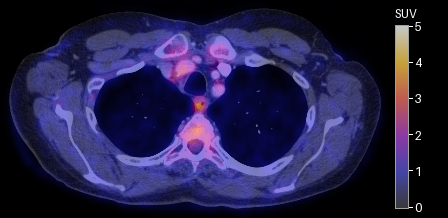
PET/CT with FDG, axial slice; fused image.
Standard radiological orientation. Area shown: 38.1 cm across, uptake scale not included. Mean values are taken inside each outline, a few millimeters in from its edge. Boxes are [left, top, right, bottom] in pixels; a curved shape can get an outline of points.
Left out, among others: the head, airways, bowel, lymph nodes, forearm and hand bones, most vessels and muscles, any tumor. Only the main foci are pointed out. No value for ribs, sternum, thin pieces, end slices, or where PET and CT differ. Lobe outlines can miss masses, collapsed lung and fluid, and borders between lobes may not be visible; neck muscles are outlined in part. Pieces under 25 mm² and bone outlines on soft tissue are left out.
The slice passes through the chest.
Outlined structures:
- Left upper lobe: [208, 65, 306, 167]; SUVmean 0.5
- Right upper lobe: [94, 66, 193, 156]; SUVmean 0.4
- Left deep back muscles: [199, 162, 224, 179]; SUVmean 0.8
- Right deep back muscles: [162, 160, 190, 177]; SUVmean 0.8
- Left clavicle: [210, 37, 235, 59]; SUVmean 1.7
- Right clavicle: [154, 35, 187, 57]; SUVmean 1.6
- Left scapula: outline 339,117 342,119 341,122 326,132 319,153 301,170 294,181 294,188 277,190 288,186 305,163 318,151 322,143 325,123
- Right scapula: outline 57,105 71,112 72,139 92,171 102,180 120,185 122,189 86,178 86,165 69,137 66,121 56,113
- Vertebrae (parts of two levels): [181, 114, 213, 139] and outline 185,140 187,150 193,155 200,154 206,142 210,150 221,158 224,167 219,167 206,156 198,160 181,156 170,164 165,164 165,158 180,151; SUVmean 2.3
- Right ribs: [117, 61, 143, 73] and [88, 78, 103, 90] and [87, 108, 96, 131] and outline 178,137 179,145 157,164 125,164 116,157 152,157 168,148
- Left ribs: [245, 54, 273, 65] and [293, 72, 307, 87] and [307, 106, 314, 130] and outline 215,136 220,147 247,171 266,168 281,158 292,157 284,167 273,173 263,176 250,174 229,166 212,148 211,142